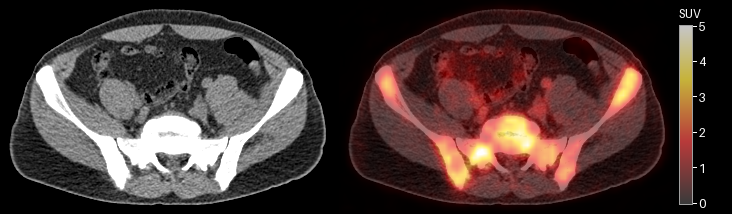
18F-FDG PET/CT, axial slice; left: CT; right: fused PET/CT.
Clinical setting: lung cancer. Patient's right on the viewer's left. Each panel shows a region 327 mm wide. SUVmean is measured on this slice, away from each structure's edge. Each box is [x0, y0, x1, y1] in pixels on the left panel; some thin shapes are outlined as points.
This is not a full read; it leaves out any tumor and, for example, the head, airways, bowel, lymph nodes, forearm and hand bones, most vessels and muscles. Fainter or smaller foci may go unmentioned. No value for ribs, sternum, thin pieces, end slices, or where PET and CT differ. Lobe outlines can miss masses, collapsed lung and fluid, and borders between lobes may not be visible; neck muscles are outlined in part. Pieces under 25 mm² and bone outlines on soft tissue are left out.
The slice passes through the pelvis.
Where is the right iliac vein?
At [135, 96, 142, 108] and [138, 110, 145, 118].
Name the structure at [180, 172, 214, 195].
Left deep back muscles, SUVmean about 0.6.
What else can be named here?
Left iliac artery: [203, 78, 211, 86]
Right gluteus medius: [32, 102, 105, 168]; SUVmean about 0.5
Left ilium: outline 290,68 302,75 298,93 243,144 236,160 235,176 226,188 220,189 216,174 228,143 231,138 249,131 267,113; SUVmean about 2.5
Right deep back muscles: [129, 170, 168, 195]; SUVmean about 0.8
Left gluteus medius: [240, 95, 305, 169]; SUVmean about 0.6
Vertebra: [145, 117, 198, 133]; SUVmean about 3.3
Right iliopsoas: [63, 79, 134, 134]; SUVmean about 0.7
Left iliac vein: [190, 101, 208, 117]; SUVmean about 1.6
Sacrum: [118, 134, 227, 173]; SUVmean about 3.0
Right ilium: outline 47,64 51,66 61,96 72,113 96,134 115,141 127,170 123,188 119,188 111,177 101,147 45,99 36,74; SUVmean about 2.3
Left iliopsoas: [204, 75, 282, 132]; SUVmean about 0.7